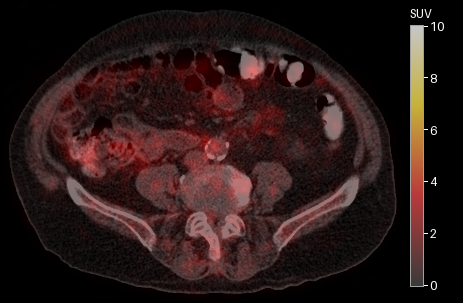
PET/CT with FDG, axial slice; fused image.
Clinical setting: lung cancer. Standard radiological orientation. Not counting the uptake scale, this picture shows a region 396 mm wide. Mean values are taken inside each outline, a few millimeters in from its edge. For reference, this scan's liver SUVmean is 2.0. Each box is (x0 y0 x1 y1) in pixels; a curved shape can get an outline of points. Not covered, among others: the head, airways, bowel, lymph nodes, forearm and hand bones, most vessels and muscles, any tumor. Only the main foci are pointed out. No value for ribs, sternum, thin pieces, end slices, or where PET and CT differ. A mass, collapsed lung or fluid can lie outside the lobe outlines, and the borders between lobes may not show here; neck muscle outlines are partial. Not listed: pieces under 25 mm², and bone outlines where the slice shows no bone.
Level of the iliac crests.
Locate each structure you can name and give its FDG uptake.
Anatomy and uptake:
- Aorta: (206 138 227 157); mean SUV 2.6, above the liver
- IVC: (185 150 205 165); mean SUV 1.6, below the liver
- Left paraspinal muscles: (225 237 271 277); mean SUV 0.8
- Right paraspinal muscles: (160 232 207 276); mean SUV 1.1
- Left gluteus medius: (303 215 339 234)
- Right gluteus medius: outline 81,207 119,221 128,227 133,237 125,239 110,229 91,222 81,214; mean SUV 0.7
- Left psoas muscle: (255 163 288 205); mean SUV 1.0
- Right psoas muscle: (137 166 176 205); mean SUV 1.2
- Left iliac bone: outline 354,175 359,182 353,200 300,226 278,251 272,237 283,221 327,200; mean SUV 1.2
- Right iliac bone: outline 68,177 76,180 100,203 145,221 156,238 151,251 125,223 90,206 75,203 66,188; mean SUV 1.1
- Vertebrae (parts of two levels): (225 166 251 205) and (186 212 205 234) and (226 215 245 236) and (192 221 219 259) and (222 223 237 237); mean SUV 1.3